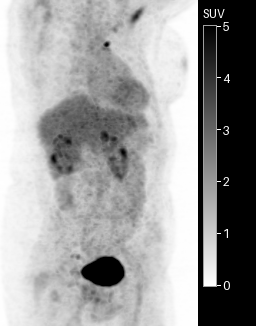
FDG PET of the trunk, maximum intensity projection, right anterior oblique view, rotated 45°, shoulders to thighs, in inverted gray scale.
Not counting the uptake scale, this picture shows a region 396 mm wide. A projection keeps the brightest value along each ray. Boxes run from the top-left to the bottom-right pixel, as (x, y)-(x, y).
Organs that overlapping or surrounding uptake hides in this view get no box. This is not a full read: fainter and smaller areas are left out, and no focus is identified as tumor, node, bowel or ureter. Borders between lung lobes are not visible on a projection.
From top to bottom:
Heart: (83, 64)-(151, 114); peak SUV 3.3 in this picture
Liver: (37, 93)-(146, 180); projected value about SUV 2.8
Left kidney: (94, 124)-(134, 185); peak over SUV 5, where the scale ends
Right kidney: (44, 127)-(81, 177); peak over SUV 5, where the scale ends
Urinary bladder: (79, 256)-(125, 287); peak over SUV 5, where the scale ends
There is a focus of increased uptake in the left lung field, in or next to the left upper lobe (peak over SUV 5, where the scale ends), at (103, 41)-(110, 47).